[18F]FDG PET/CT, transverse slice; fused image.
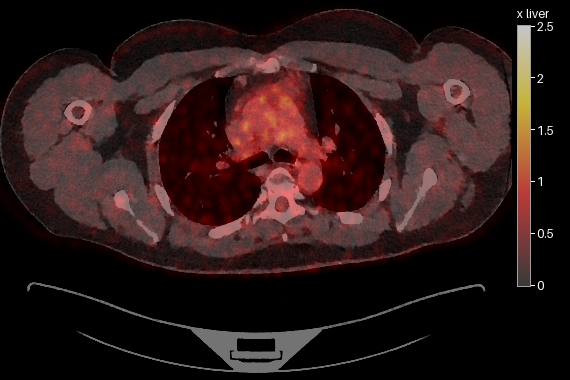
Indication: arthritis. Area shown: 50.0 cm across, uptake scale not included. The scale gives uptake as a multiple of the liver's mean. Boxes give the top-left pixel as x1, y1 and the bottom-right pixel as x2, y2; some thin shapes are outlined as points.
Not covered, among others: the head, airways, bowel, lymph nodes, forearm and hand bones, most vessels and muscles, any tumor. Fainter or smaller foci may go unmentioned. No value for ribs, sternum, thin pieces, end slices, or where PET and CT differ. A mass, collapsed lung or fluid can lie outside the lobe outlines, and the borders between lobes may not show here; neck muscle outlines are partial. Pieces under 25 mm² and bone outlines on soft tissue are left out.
Thoracic level.
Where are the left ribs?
At x1=375 y1=114 x2=391 y2=151 and x1=380 y1=178 x2=390 y2=199 and x1=296 y1=190 x2=304 y2=199 and x1=334 y1=212 x2=362 y2=224.
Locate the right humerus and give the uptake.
At x1=64 y1=99 x2=91 y2=123; mean uptake 0.3 times the liver's.
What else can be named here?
Left deep back muscles: x1=289 y1=215 x2=325 y2=237; mean uptake 0.3 times the liver's
Vertebrae (parts of two levels): x1=273 y1=168 x2=286 y2=172 and x1=262 y1=179 x2=304 y2=224; mean uptake 0.6 times the liver's
Sternum: x1=253 y1=57 x2=279 y2=71
Pulmonary artery: x1=258 y1=98 x2=320 y2=160; mean uptake 0.9 times the liver's
Right upper lobe: x1=159 y1=77 x2=252 y2=225; mean uptake 0.3 times the liver's
Right deep back muscles: x1=243 y1=220 x2=279 y2=241; mean uptake 0.3 times the liver's
Aorta: x1=242 y1=99 x2=274 y2=129 and x1=298 y1=163 x2=323 y2=192; mean uptake 0.8 times the liver's
Left lower lobe: x1=315 y1=180 x2=369 y2=212; mean uptake 0.3 times the liver's
Right lower lobe: outline 252,176 260,179 257,198 243,215 221,224 235,209
Right scapula: outline 118,191 125,191 132,213 147,230 155,234 157,237 155,241 132,215 115,204 115,194
Left humerus: x1=444 y1=79 x2=469 y2=103; mean uptake 0.4 times the liver's
Right ribs: x1=152 y1=100 x2=174 y2=139 and x1=155 y1=185 x2=173 y2=214 and x1=253 y1=190 x2=265 y2=208 and outline 249,212 248,220 236,230 219,237 209,236 212,229 231,223
Left upper lobe: x1=312 y1=73 x2=384 y2=198; mean uptake 0.2 times the liver's
Left scapula: outline 428,168 435,173 436,182 421,197 409,221 403,229 399,230 398,226 407,218 421,192 424,174